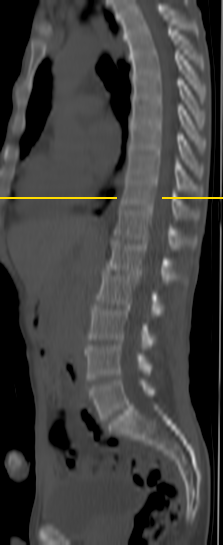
Sagittal CT along the spine; the yellow line, broken over the vertebra, marks the level of the next picture.
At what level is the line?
The slice is at T11.
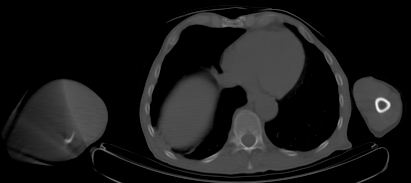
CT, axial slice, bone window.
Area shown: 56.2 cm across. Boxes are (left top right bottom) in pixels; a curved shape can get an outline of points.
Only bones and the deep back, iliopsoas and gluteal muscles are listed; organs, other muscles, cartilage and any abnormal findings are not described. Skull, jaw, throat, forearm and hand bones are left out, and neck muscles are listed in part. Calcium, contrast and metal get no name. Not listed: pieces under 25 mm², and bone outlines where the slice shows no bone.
| Structure | Location |
|---|---|
| T11 vertebra | (233 110 264 152) |
| left 6th rib | (325 53 331 64) |
| left 7th rib | (335 74 341 85) |
| left 8th rib | (339 95 342 106) |
| left 9th rib | (338 117 342 128) |
| left 10th rib | (317 141 328 150) |
| left 11th rib | (281 150 296 155) |
| right 6th rib | (155 65 159 77) |
| right 7th rib | (148 85 152 95) |
| right 8th rib | (145 103 148 114) |
| right 9th rib | (148 125 153 135) |
| right 10th rib | (164 150 175 158) |
| right 11th rib | (201 152 220 162) and (230 138 232 142) |
| sternum | (222 18 243 26) |
| left humerus | (375 97 390 113) |
| left deep back muscles | (253 152 291 167) |
| right deep back muscles | (211 152 246 169) |